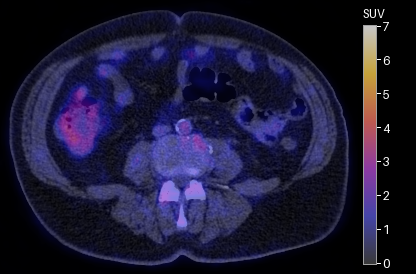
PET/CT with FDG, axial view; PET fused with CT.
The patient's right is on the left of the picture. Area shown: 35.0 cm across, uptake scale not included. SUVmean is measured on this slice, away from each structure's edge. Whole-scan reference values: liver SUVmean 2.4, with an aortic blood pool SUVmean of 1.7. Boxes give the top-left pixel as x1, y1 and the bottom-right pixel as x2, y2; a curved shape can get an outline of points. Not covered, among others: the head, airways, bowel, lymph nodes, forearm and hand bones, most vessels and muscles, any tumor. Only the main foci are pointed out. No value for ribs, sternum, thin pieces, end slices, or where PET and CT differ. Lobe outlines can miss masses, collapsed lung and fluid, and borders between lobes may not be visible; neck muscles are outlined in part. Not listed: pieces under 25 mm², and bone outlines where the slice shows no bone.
Abdomen.
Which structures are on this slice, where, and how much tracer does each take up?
| Structure | Location | Uptake |
|---|---|---|
| aorta | x1=176 y1=119 x2=190 y2=133 | - |
| IVC | x1=153 y1=125 x2=170 y2=136 | - |
| left paraspinal muscles | x1=188 y1=191 x2=247 y2=238 | mean SUV 0.7 |
| right paraspinal muscles | x1=114 y1=197 x2=175 y2=238 | mean SUV 0.7 |
| left psoas muscle | x1=211 y1=140 x2=239 y2=179 | mean SUV 0.9 |
| right psoas muscle | x1=123 y1=142 x2=150 y2=182 | mean SUV 1.0 |
| vertebrae (parts of two levels) | x1=159 y1=180 x2=173 y2=201 and x1=190 y1=180 x2=205 y2=199 and x1=167 y1=188 x2=178 y2=199 and x1=185 y1=188 x2=199 y2=198 and x1=177 y1=208 x2=186 y2=225 | - |